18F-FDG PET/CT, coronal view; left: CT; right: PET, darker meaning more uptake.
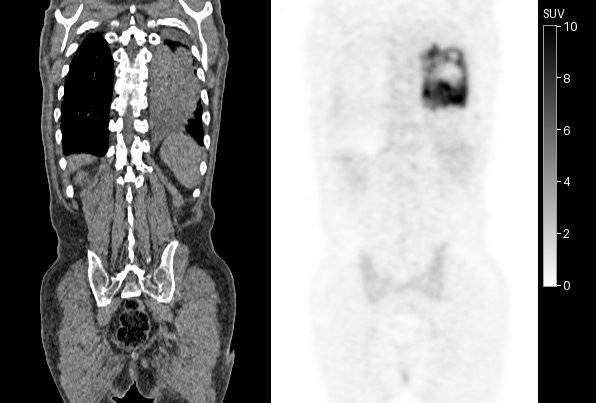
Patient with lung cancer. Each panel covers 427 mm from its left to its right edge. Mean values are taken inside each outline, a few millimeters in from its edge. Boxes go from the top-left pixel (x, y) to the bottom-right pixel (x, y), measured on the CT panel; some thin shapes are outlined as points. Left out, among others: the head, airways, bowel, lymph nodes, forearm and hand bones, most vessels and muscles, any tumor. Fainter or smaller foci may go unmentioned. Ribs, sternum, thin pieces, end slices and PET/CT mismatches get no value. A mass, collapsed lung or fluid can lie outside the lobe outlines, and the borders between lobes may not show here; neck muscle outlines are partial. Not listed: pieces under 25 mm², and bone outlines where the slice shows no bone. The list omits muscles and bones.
The plane lies in the back part of the trunk.
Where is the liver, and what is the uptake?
At (67, 156) to (96, 171); SUVmean 1.5.
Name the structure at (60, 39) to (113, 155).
Right lower lobe, SUVmean 0.7.
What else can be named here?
Right kidney: (74, 171) to (87, 183)
Left upper lobe: (165, 34) to (183, 44)
Left lower lobe: (178, 105) to (203, 145) and (155, 114) to (169, 123); SUVmean 1.0
Spleen: (159, 133) to (200, 188); SUVmean 1.6
Right upper lobe: (82, 32) to (102, 42)
Increased uptake in the chest, left of the midline covers (148, 43) to (198, 111) (peak above SUV 10, the top of the scale).